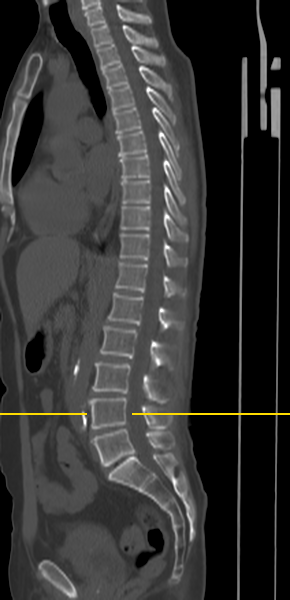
The yellow line on this side view shows where the following axial slice lies.
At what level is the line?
The slice is at L4.
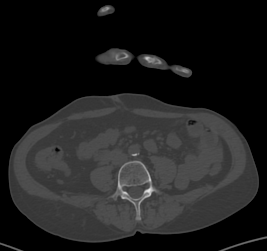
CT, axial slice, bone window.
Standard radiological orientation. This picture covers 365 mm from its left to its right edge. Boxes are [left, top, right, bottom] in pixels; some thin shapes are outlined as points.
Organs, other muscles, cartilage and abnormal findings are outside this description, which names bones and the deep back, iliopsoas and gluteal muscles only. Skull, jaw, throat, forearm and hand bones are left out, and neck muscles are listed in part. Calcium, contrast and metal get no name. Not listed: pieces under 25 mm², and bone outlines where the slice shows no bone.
L4 vertebra at outline 130,161 139,161 144,164 151,185 159,191 159,193 152,191 149,196 142,199 139,204 140,219 136,218 136,208 127,198 118,195 115,200 111,196 117,189 119,169. Left deep back muscles: [143, 197, 180, 226]. Right deep back muscles at [95, 203, 134, 228]. Left psoas: [152, 157, 174, 184]. Right psoas at [92, 165, 113, 190].